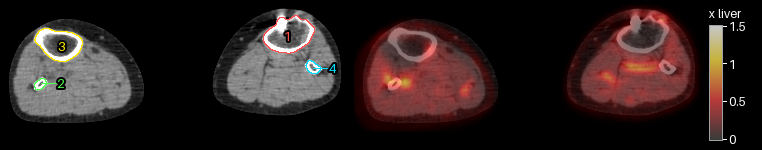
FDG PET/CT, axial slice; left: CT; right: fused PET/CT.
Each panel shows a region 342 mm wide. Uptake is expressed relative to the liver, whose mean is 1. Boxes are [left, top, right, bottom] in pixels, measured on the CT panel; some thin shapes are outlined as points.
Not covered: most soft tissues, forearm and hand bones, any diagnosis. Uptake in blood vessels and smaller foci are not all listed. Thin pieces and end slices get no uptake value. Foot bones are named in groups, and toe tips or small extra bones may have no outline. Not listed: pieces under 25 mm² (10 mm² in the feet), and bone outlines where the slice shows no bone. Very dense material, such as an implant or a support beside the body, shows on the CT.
The slice passes through the lower legs.
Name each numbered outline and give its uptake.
1: left tibia, mean uptake 0.1 times the liver's
2: right fibula
3: right tibia, mean uptake 0.2 times the liver's
4: left fibula
A focus of increased uptake lies in the right lower leg, next to the right fibula, at [46, 79, 54, 85]; peak uptake 1.0 times the liver's mean. Blood vessels and other physiologic uptake can look like this, as can disease.